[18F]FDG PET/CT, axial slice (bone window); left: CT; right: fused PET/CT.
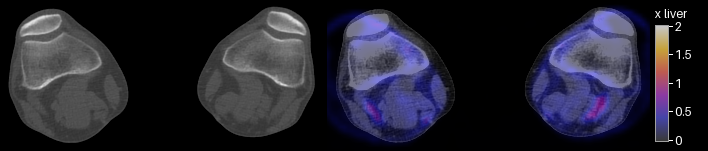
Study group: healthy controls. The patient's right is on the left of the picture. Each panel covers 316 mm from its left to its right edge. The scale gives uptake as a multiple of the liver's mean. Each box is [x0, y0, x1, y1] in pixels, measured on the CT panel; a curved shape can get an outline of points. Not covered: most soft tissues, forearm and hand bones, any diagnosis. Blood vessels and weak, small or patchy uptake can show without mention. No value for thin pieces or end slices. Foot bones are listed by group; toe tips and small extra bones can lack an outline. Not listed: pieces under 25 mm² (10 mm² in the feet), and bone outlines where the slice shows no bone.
At or near the knees.
Structures:
Left femur: [223, 30, 304, 87]; about 0.1 x liver
Right femur: [21, 32, 101, 90]; about 0.2 x liver
Left kneecap: [267, 11, 305, 35]; about 0.2 x liver
Right kneecap: [20, 14, 61, 36]; about 0.3 x liver